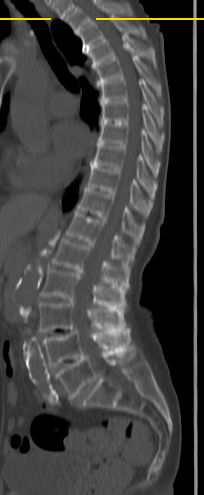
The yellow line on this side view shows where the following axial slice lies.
The slice is at T2.
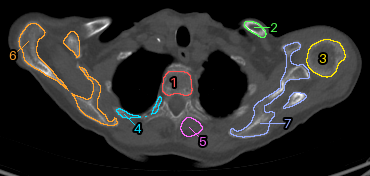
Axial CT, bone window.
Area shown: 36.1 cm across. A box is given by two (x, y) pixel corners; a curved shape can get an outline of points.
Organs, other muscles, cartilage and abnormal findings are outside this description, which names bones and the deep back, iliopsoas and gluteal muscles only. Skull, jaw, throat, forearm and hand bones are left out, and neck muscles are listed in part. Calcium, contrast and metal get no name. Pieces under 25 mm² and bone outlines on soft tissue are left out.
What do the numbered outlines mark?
1: T2
2: left clavicle
3: left humerus
4: right rib 3
5: left paraspinal muscles
6: right scapula
7: left scapula
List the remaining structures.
Part of T1: (169, 63)-(190, 70)
Part of T3: outline (165, 101) (174, 116) (177, 116) (186, 102) (190, 101) (204, 120) (186, 114) (175, 122) (166, 114) (162, 114) (145, 121) (147, 116) (159, 109)
Left rib 1: (231, 56)-(244, 65)
Left rib 2: (247, 85)-(254, 95)
Left rib 3: (232, 107)-(245, 117) and (194, 99)-(201, 111)
Right rib 1: (117, 52)-(130, 60)
Right rib 2: (106, 82)-(111, 91)
Right clavicle: (81, 19)-(108, 36)
Right paraspinal muscles: (148, 116)-(171, 136)